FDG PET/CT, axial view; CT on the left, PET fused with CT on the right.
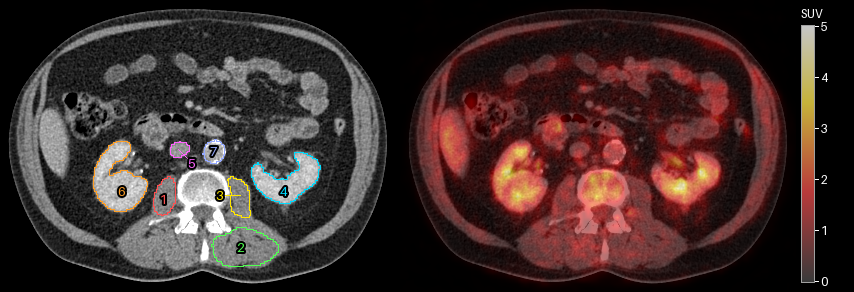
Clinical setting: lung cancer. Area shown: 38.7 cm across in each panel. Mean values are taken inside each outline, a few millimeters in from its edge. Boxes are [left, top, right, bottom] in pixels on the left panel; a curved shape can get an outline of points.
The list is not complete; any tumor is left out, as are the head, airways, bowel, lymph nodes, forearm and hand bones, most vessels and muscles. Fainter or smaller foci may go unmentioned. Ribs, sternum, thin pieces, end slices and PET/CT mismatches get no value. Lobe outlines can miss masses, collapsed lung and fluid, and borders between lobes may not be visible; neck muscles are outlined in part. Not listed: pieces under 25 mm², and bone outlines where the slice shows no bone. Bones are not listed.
The slice passes through the abdomen.
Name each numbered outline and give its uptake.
1: right psoas, SUVmean 1.2
2: left deep back muscles, SUVmean 0.8
3: left psoas, SUVmean 0.9
4: left kidney, SUVmean 2.6
5: inferior vena cava, SUVmean 1.1
6: right kidney, SUVmean 2.5
7: aorta, SUVmean 1.5
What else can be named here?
Liver: [39, 109, 67, 175]; SUVmean 1.9
Right deep back muscles: [125, 229, 196, 268]; SUVmean 1.0
On PET there is increased uptake at [275, 183, 284, 189], in or next to the left kidney (peak SUV 4.5 in this picture).